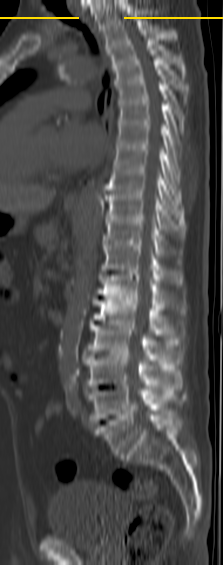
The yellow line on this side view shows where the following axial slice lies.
The slice is at T1.
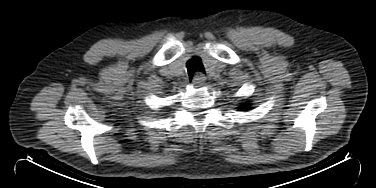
CT, axial slice, soft-tissue window.
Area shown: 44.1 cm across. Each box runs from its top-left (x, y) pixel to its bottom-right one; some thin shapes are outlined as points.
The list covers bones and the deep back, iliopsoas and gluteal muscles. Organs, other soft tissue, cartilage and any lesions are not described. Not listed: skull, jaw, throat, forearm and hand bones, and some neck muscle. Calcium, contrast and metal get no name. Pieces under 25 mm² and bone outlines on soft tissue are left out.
Anatomy:
- T1 vertebra: (182, 88) to (213, 107) and (189, 119) to (208, 131)
- Part of T2: (167, 111) to (191, 129) and (206, 110) to (232, 127)
- Left 1st rib: (236, 82) to (253, 97)
- Left 2nd rib: (225, 101) to (272, 122)
- Right 1st rib: (145, 94) to (171, 107)
- Right 2nd rib: (141, 117) to (172, 127)
- Left clavicle: (205, 45) to (239, 64)
- Right clavicle: (153, 39) to (183, 65)
- Left scapula: (294, 97) to (326, 149)
- Right scapula: outline (76, 106) (80, 106) (93, 120) (109, 127) (93, 138) (95, 163) (82, 147) (81, 133) (65, 122) (67, 110)
- Left deep back muscles: (205, 125) to (230, 148)
- Right deep back muscles: (170, 126) to (193, 147)